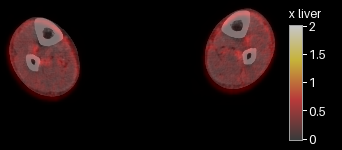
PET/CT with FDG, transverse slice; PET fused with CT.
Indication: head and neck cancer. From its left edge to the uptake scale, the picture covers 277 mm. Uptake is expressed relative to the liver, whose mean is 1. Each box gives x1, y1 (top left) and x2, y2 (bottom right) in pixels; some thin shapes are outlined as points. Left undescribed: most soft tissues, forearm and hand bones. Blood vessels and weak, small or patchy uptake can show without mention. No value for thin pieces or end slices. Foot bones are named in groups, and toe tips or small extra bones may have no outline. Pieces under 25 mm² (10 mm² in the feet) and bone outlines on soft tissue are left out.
The slice passes through the lower legs.
Outlined structures:
Left fibula: x1=242 y1=48 x2=256 y2=64
Right fibula: x1=26 y1=54 x2=39 y2=71
Left tibia: x1=222 y1=10 x2=250 y2=38; mean uptake 0.1 times the liver's
Right tibia: x1=34 y1=18 x2=62 y2=46; mean uptake 0.1 times the liver's